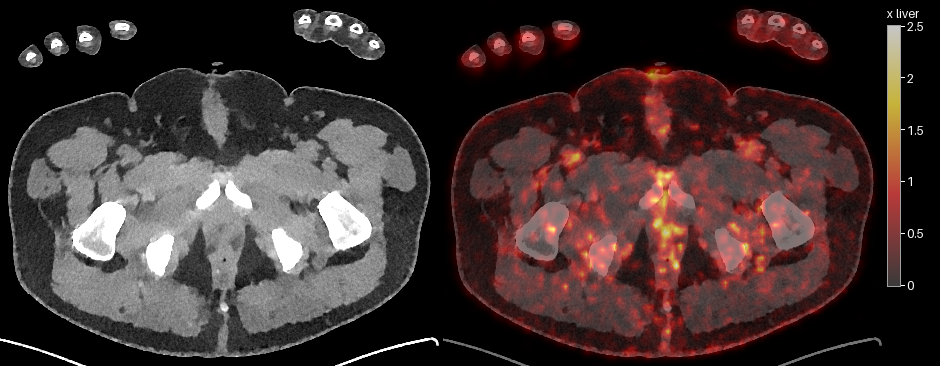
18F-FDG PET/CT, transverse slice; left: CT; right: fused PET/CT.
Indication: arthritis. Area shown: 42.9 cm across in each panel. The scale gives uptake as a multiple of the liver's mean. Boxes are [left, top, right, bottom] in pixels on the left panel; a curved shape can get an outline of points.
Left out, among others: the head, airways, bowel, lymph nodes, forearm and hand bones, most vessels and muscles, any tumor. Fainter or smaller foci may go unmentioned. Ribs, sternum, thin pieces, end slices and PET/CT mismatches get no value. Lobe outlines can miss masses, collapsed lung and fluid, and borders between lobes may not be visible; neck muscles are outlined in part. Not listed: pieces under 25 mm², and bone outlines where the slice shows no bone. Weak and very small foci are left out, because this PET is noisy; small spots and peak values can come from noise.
The slice passes through the pelvis.
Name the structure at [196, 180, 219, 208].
Right pubis, about 0.8 x liver.
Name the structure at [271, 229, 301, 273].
Left ischium, about 0.4 x liver.
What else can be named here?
Left gluteus maximus: [243, 246, 383, 330]; about 0.2 x liver
Coccyx or lowest sacrum: [220, 305, 226, 310]
Left femur: [319, 191, 372, 248]; about 0.3 x liver
Right gluteus maximus: [56, 257, 202, 334]; about 0.3 x liver
Right iliopsoas muscle: [99, 169, 121, 197]; about 0.4 x liver
Right femur: [73, 202, 126, 261]; about 0.3 x liver
Left pubis: [225, 179, 252, 211]; about 0.4 x liver
Left iliopsoas muscle: [323, 167, 339, 189]; about 0.4 x liver
Right ischium: [145, 236, 173, 276]; about 0.7 x liver